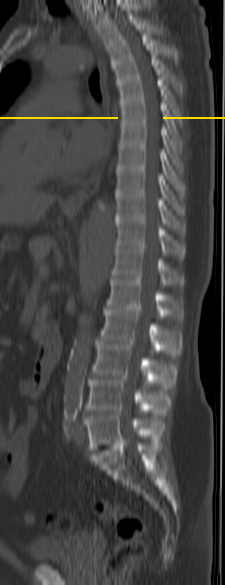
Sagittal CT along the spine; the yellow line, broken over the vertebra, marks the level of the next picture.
The line runs through the body of T6.
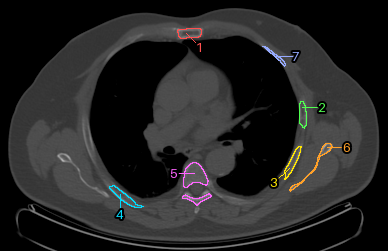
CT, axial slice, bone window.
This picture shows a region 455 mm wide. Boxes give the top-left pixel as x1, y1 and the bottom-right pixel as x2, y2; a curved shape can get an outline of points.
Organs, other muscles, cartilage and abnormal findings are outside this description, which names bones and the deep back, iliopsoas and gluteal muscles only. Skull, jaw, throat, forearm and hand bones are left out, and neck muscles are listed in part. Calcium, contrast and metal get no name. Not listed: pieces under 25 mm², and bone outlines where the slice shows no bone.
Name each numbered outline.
1: sternum
2: left 5th rib
3: left 6th rib
4: right 6th rib
5: T6 vertebra
6: left scapula
7: left 4th rib
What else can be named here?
Part of T5: x1=195 y1=206 x2=198 y2=212
Left 7th rib: x1=209 y1=182 x2=215 y2=192
Right 4th rib: x1=105 y1=47 x2=120 y2=62
Right 5th rib: x1=83 y1=119 x2=95 y2=163
Right scapula: outline 59,153 65,153 70,157 79,169 82,178 89,185 96,187 109,196 105,196 88,186 81,179 77,169 70,162 64,162 58,157
Left deep back muscles: x1=201 y1=199 x2=235 y2=217
Right deep back muscles: x1=161 y1=201 x2=192 y2=219